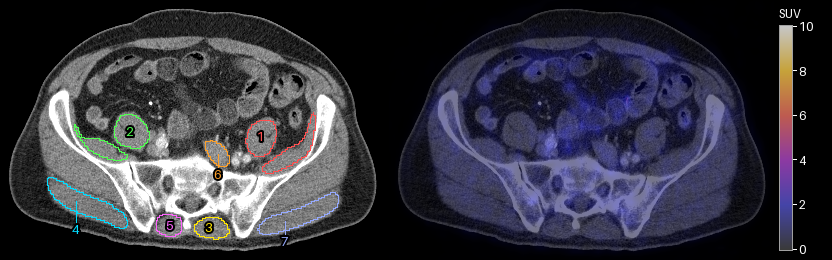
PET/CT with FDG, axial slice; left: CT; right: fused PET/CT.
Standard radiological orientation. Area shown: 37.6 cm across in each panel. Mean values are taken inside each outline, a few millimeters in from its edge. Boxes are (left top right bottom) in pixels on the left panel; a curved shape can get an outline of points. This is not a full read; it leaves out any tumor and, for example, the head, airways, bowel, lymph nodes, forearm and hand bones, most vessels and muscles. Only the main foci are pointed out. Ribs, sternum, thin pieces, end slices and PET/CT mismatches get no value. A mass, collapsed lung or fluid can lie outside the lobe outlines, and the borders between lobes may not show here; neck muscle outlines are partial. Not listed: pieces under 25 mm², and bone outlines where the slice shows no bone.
The slice passes through the pelvis.
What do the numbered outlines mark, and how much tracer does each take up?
1: left psoas and iliacus, SUVmean 0.7
2: right psoas and iliacus, SUVmean 0.6
3: left deep back muscles, SUVmean 0.6
4: right gluteus maximus, SUVmean 0.7
5: right deep back muscles, SUVmean 0.6
6: left iliac vein, SUVmean 1.2
7: left gluteus maximus, SUVmean 0.6
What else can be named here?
Left iliac artery: (241 154 250 162)
Right iliac artery: (156 134 166 146)
Right iliac vein: (147 144 161 154)
Left gluteus medius: outline 338,126 343,127 346,135 346,165 337,182 280,210 268,210 271,198 291,178 324,156; SUVmean 0.7
Right gluteus medius: outline 42,127 52,131 71,154 109,180 118,197 108,199 85,190 48,168 40,151; SUVmean 0.7
Left ilium: outline 321,94 335,106 326,145 317,156 275,188 249,234 236,236 231,209 254,190 257,178 290,171 311,150; SUVmean 1.0
Right ilium: outline 62,89 69,94 70,123 81,145 100,160 129,163 130,176 136,187 147,195 152,208 149,231 136,227 110,175 74,150 57,133 50,117 50,101; SUVmean 1.0
Sacrum: (131 155 255 228); SUVmean 1.0